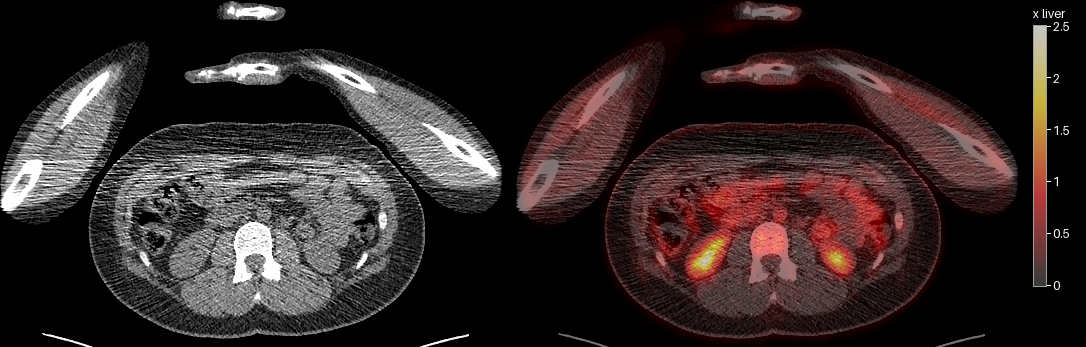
18F-FDG PET/CT, transverse slice; left: CT; right: fused PET/CT.
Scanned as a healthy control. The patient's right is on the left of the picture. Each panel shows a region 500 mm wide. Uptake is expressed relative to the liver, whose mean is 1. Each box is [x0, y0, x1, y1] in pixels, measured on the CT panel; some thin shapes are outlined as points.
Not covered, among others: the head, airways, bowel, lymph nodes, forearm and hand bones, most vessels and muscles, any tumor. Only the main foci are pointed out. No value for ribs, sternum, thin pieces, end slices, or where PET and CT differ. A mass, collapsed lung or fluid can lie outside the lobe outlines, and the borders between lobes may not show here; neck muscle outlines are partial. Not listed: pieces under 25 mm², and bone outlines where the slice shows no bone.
Abdominal level.
Left kidney, [304, 240, 341, 273], mean uptake 1.1 times the liver's. The right kidney is at [169, 230, 214, 278], mean uptake 1.4 times the liver's. Aorta at [256, 207, 271, 221]. Left deep back muscles, [266, 272, 325, 313], mean uptake 0.2 times the liver's. Right deep back muscles [184, 277, 251, 314]: mean uptake 0.1 times the liver's. Left psoas [275, 229, 297, 262]: mean uptake 0.2 times the liver's. The right psoas is at [212, 232, 231, 265], mean uptake 0.2 times the liver's. Vertebrae (parts of two levels) [234, 223, 279, 282] and [241, 271, 251, 281] and [261, 271, 270, 277]: mean uptake 0.9 times the liver's. Right rib at [141, 252, 148, 265]. Left ribs: [380, 215, 385, 228] and [357, 254, 367, 268].
Increased uptake in or close to the right kidney lies at [183, 251, 196, 266]; peak over 2.5 x liver, where the scale ends.